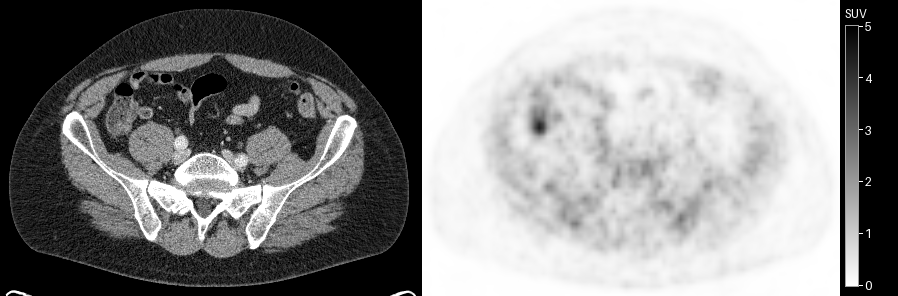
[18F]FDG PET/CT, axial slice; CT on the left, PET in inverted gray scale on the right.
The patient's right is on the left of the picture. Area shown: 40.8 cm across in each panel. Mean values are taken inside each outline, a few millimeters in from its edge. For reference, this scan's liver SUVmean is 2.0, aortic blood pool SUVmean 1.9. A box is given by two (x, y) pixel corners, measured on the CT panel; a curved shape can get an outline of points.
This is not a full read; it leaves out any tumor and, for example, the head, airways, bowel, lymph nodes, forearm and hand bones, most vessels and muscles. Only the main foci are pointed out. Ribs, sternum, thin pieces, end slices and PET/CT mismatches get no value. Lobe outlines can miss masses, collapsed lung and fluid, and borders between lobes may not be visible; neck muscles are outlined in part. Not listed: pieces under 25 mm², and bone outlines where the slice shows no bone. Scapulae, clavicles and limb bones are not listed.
The slice passes through the pelvis.
[{"structure": "left iliac artery", "location": "(238, 154)-(247, 163)"}, {"structure": "right iliac artery", "location": "(174, 136)-(187, 149)"}, {"structure": "left iliac vein", "location": "(223, 150)-(245, 170)"}, {"structure": "right iliac vein", "location": "(172, 148)-(188, 163)"}, {"structure": "left paraspinal muscles", "location": "(208, 222)-(242, 255)", "uptake": "mean SUV 0.8"}, {"structure": "right paraspinal muscles", "location": "(161, 218)-(196, 252)", "uptake": "mean SUV 1.0"}, {"structure": "left gluteus maximus", "location": "(272, 205)-(339, 246)", "uptake": "mean SUV 0.7"}, {"structure": "right gluteus maximus", "location": "(78, 201)-(134, 235)", "uptake": "mean SUV 0.9"}, {"structure": "left gluteus medius", "location": "outline (357, 139) (362, 148) (362, 169) (357, 183) (345, 192) (290, 217) (283, 217) (283, 210) (292, 196) (309, 182) (333, 170)", "uptake": "mean SUV 0.8"}, {"structure": "right gluteus medius", "location": "outline (61, 138) (71, 142) (84, 158) (127, 194) (133, 207) (130, 213) (95, 197) (72, 181) (61, 158)", "uptake": "mean SUV 1.0"}, {"structure": "left iliopsoas muscle", "location": "(246, 122)-(331, 183)", "uptake": "mean SUV 0.8"}, {"structure": "right iliopsoas muscle", "location": "(91, 124)-(171, 177)", "uptake": "mean SUV 0.8"}, {"structure": "left pelvic bone", "location": "outline (342, 114) (348, 114) (356, 122) (344, 152) (313, 178) (295, 187) (277, 211) (264, 240) (256, 247) (249, 246) (246, 225) (261, 204) (263, 187) (280, 187) (307, 174) (322, 158) (329, 134)", "uptake": "mean SUV 1.5"}, {"structure": "right pelvic bone", "location": "outline (72, 111) (82, 116) (94, 149) (109, 167) (128, 178) (147, 181) (145, 192) (160, 221) (154, 240) (148, 240) (141, 230) (135, 218) (134, 204) (123, 185) (66, 137) (64, 119)", "uptake": "mean SUV 1.4"}, {"structure": "sacrum", "location": "outline (152, 181) (173, 185) (186, 193) (230, 191) (235, 187) (259, 185) (260, 200) (252, 203) (237, 218) (227, 210) (221, 210) (211, 219) (204, 237) (200, 238) (198, 222) (191, 210) (166, 210) (149, 193)", "uptake": "mean SUV 1.4"}, {"structure": "vertebra", "location": "(175, 153)-(236, 183)", "uptake": "mean SUV 1.5"}]